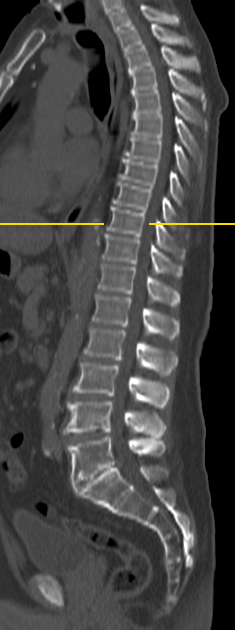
Sagittal CT along the spine; the yellow line, broken over the vertebra, marks the level of the next picture.
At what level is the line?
The line runs through the body of T10.
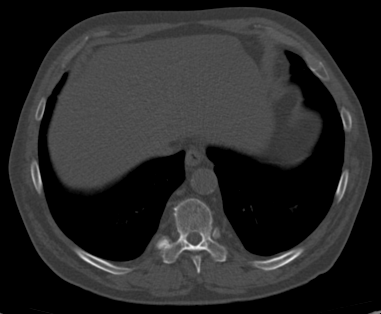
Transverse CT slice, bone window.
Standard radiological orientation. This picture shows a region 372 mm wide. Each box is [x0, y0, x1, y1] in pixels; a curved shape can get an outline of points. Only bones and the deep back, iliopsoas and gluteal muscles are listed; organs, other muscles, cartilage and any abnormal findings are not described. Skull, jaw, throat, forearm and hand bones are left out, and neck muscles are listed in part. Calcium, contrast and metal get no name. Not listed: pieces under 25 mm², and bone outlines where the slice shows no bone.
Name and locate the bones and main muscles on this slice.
Part of T9 at [191, 255, 201, 270]. T10: [162, 199, 225, 263]. Left rib 7 at [309, 62, 328, 80]. Left rib 8: [340, 108, 350, 130]. Left rib 9: [336, 171, 347, 203]. Left rib 10 at outline 299,248 301,250 296,257 273,269 262,269 249,263 279,258 and [212, 228, 219, 239]. Right rib 8 at [35, 99, 44, 120]. The right rib 9 is at [31, 161, 42, 193]. The right rib 10 is at outline 75,250 84,251 115,267 133,269 124,274 112,274 108,270 89,263. The left paraspinal muscles are at [202, 258, 251, 286]. The right paraspinal muscles are at [135, 258, 193, 289].